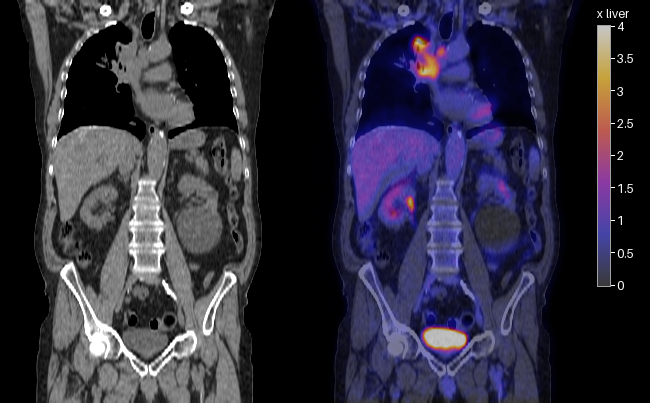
PET/CT with FDG, coronal reformat; left: CT; right: fused PET/CT.
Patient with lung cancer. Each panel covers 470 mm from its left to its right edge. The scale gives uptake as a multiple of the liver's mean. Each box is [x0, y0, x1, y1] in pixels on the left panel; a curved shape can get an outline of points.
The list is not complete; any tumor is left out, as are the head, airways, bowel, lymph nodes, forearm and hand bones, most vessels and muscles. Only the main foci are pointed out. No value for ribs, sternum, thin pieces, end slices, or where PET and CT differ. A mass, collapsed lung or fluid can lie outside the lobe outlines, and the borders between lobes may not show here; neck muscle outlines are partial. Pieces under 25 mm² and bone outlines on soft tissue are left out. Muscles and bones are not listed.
The plane lies in the middle of the trunk.
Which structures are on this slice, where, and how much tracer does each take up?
The left adrenal gland is at [173, 159, 176, 165]. Urinary bladder [123, 328, 167, 355]: peak above 4 times the liver's mean, the top of the scale. Left kidney [178, 175, 218, 215]: mean uptake 0.9 times the liver's. Right kidney [80, 184, 116, 230]: mean uptake 1.1 times the liver's. Liver [53, 125, 126, 221] and [135, 141, 141, 152]: here 1.1 times the whole liver's mean. Left lower lobe [188, 112, 236, 130] and [169, 128, 184, 136]: mean uptake 0.1 times the liver's. Right lower lobe [59, 84, 132, 136] and [135, 122, 145, 136]: mean uptake 0.4 times the liver's. Right middle lobe [67, 69, 131, 99]: mean uptake 0.3 times the liver's. Left upper lobe, [169, 22, 232, 115], mean uptake 0.2 times the liver's. Right upper lobe [70, 25, 126, 74]: mean uptake 0.4 times the liver's. Pancreas at [189, 153, 208, 174]. Spleen, [230, 150, 241, 180], mean uptake 0.6 times the liver's. The stomach is at [172, 128, 205, 149], mean uptake 0.8 times the liver's. Left thyroid lobe: [157, 6, 158, 15]. Myocardium at [168, 100, 194, 127]. Left atrium [137, 87, 175, 118]: mean uptake 0.7 times the liver's. Left ventricle at [172, 106, 184, 121]. The aorta is at [147, 131, 166, 180] and [148, 41, 169, 61], mean uptake 0.9 times the liver's. Left iliac artery: outline 162,278 168,284 169,290 172,291 173,294 175,294 180,308 178,308 174,297 171,296 170,293 166,293 165,287 162,283. Left external iliac vein at [177, 309, 183, 327]. Left iliac vein: [151, 275, 159, 283]. The right iliac vein is at outline 129,275 135,275 134,283 132,283 131,286 128,287 128,290 126,290 123,294 119,311 115,311 118,297 120,297 125,290. Inferior vena cava [118, 131, 137, 180] and [129, 122, 135, 127]: mean uptake 1.0 times the liver's. The pulmonary artery is at [143, 66, 170, 80], mean uptake 0.7 times the liver's.
On PET there is increased uptake at [94, 212, 96, 215] and [108, 197, 115, 208], in or next to the right kidney (brightest of these: peak uptake 3.7 times the liver's mean).
Increased uptake in the chest, right of the midline, next to the right upper lobe covers [113, 34, 145, 80] (peak above 4 times the liver's mean, the top of the scale).